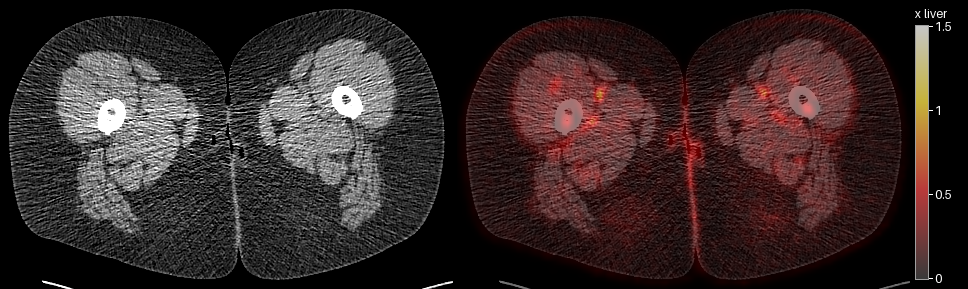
PET/CT with FDG, axial view; CT on the left, PET fused with CT on the right.
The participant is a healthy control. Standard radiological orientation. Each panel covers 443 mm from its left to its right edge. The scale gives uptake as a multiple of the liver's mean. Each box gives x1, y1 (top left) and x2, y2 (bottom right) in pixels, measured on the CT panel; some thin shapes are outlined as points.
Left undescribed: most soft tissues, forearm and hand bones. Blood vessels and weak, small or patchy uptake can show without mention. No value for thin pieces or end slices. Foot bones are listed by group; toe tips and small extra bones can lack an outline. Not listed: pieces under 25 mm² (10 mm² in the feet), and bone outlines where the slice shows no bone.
Thigh level.
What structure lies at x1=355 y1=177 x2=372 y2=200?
Left gluteus maximus.
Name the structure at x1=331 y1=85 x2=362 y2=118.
Left femur, about 0.2 x liver.
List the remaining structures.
Right femur: x1=97 y1=98 x2=125 y2=134; about 0.2 x liver
Right gluteus maximus: x1=81 y1=167 x2=131 y2=223; about 0.2 x liver